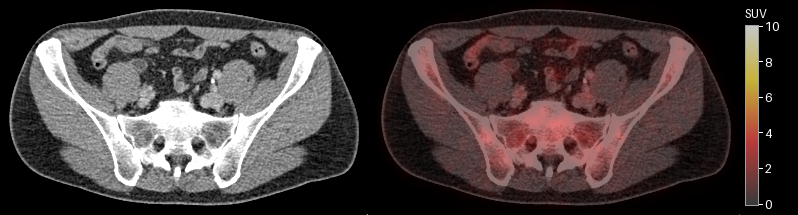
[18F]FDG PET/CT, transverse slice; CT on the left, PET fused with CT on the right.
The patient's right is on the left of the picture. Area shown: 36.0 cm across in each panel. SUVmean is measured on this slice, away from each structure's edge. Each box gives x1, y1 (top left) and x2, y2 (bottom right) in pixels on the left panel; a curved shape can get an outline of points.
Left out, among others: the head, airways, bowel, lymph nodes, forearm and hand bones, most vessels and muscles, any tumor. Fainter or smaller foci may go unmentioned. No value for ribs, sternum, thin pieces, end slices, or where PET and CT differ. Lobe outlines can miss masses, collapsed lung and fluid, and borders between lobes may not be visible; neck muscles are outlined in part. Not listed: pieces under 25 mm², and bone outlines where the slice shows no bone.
The slice passes through the pelvis.
Structures:
- Left iliac artery: x1=212 y1=71 x2=221 y2=79
- Right iliac artery: x1=140 y1=85 x2=148 y2=93
- Left iliac vein: x1=202 y1=93 x2=224 y2=109; SUVmean about 1.5
- Right iliac vein: x1=139 y1=93 x2=150 y2=104
- Left deep back muscles: x1=183 y1=171 x2=211 y2=190; SUVmean about 0.7
- Right deep back muscles: x1=142 y1=168 x2=171 y2=190; SUVmean about 0.7
- Left gluteus maximus: x1=240 y1=148 x2=302 y2=187; SUVmean about 0.6
- Right gluteus maximus: x1=59 y1=147 x2=113 y2=186; SUVmean about 0.6
- Left gluteus medius: x1=248 y1=66 x2=328 y2=159; SUVmean about 0.7
- Right gluteus medius: x1=31 y1=73 x2=108 y2=158; SUVmean about 0.7
- Left iliopsoas: x1=217 y1=51 x2=296 y2=112; SUVmean about 0.7
- Right iliopsoas: x1=66 y1=60 x2=138 y2=112; SUVmean about 0.7
- Left ilium: outline 302,36 321,46 307,78 259,126 242,157 238,178 228,186 220,187 212,172 217,157 236,133 239,117 264,110 288,84 299,52 297,40; SUVmean about 1.5
- Right ilium: outline 51,37 61,42 62,61 76,92 97,110 118,117 119,130 135,150 141,165 133,186 117,178 114,159 99,126 46,73 37,48; SUVmean about 1.5
- Sacrum: x1=119 y1=100 x2=236 y2=172 and x1=174 y1=168 x2=179 y2=176; SUVmean about 2.0